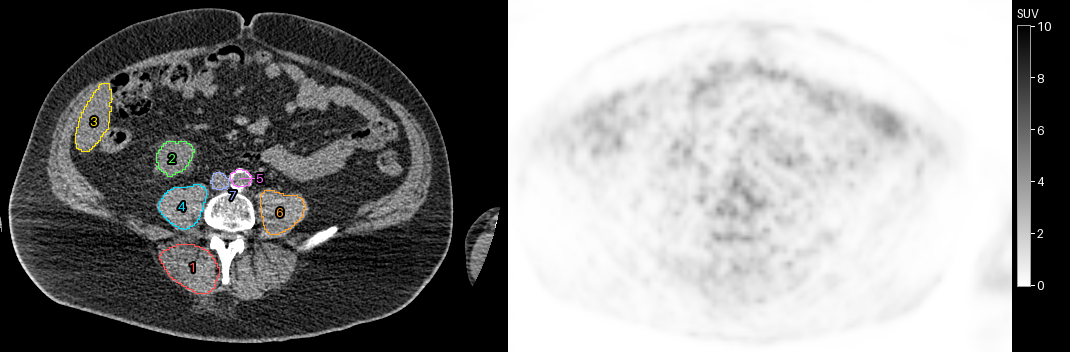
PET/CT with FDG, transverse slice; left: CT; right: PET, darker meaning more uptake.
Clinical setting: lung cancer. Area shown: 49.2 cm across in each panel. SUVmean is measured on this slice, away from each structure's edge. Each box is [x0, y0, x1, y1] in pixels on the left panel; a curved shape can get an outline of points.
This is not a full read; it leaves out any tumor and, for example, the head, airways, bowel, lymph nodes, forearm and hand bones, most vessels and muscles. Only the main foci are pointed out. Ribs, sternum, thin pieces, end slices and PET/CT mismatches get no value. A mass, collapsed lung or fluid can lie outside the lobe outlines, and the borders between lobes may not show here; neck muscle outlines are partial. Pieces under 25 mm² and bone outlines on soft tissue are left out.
Level of the iliac crests.
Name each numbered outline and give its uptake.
1: right paraspinal muscles, mean SUV 1.2
2: right kidney, mean SUV 2.1
3: liver, mean SUV 2.0
4: right psoas muscle, mean SUV 1.1
5: aorta, mean SUV 2.0
6: left psoas muscle, mean SUV 1.2
7: IVC, mean SUV 2.1
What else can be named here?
Left paraspinal muscles: [233, 250, 294, 297]; mean SUV 1.2
Left iliac bone: [299, 226, 337, 249]
Vertebra: [204, 192, 254, 231] and outline 213,237 222,241 224,249 228,249 233,241 242,241 242,251 236,251 229,261 226,283 223,282 220,255 210,246; mean SUV 2.4